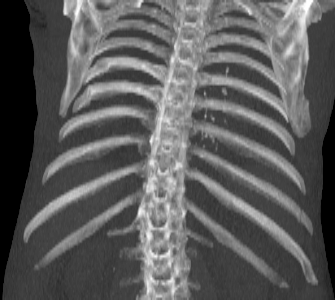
Thick-slab coronal CT projection of the posterior ribs.
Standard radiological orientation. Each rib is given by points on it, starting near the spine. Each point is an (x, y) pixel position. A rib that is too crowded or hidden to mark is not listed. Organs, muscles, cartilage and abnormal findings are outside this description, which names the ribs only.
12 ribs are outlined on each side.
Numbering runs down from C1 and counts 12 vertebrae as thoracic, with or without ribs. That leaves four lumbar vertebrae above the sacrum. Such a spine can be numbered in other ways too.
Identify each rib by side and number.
Right 2nd rib: (167, 5)
Right 3rd rib: (164, 17) (145, 9) (124, 13)
Right 4th rib: (161, 32) (142, 24) (121, 24)
Right 5th rib: (158, 50) (139, 42) (118, 43)
Right 6th rib: (153, 68) (134, 63) (113, 64)
Right 7th rib: (148, 92) (128, 87) (107, 89)
Right 8th rib: (145, 114) (125, 110) (103, 116)
Right 9th rib: (140, 139) (119, 140) (97, 149)
Right 10th rib: (136, 166) (114, 176) (92, 188)
Right 11th rib: (132, 198) (111, 211) (90, 227)
Right 12th rib: (111, 232)
Left 1st rib: (246, 2)
Left 2nd rib: (224, 9) (244, 11)
Left 3rd rib: (222, 22) (242, 21)
Left 4th rib: (219, 39) (239, 39) (259, 45)
Left 5th rib: (214, 56) (235, 57) (254, 65)
Left 6th rib: (209, 79) (230, 81) (249, 89)
Left 7th rib: (205, 103) (226, 106) (245, 114)
Left 8th rib: (201, 125) (221, 134) (240, 143)
Left 9th rib: (197, 150) (216, 162) (235, 173)
Left 10th rib: (194, 173) (213, 187) (232, 201)
Left 11th rib: (190, 206) (211, 224) (232, 242)
Left 12th rib: (190, 231) (211, 243)